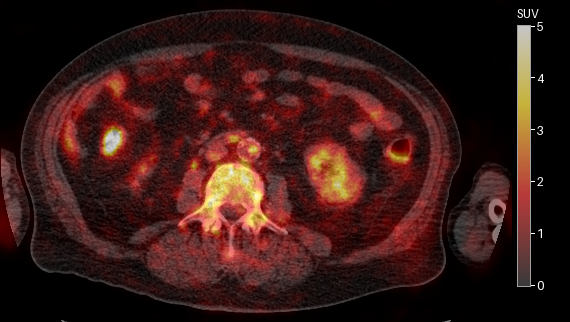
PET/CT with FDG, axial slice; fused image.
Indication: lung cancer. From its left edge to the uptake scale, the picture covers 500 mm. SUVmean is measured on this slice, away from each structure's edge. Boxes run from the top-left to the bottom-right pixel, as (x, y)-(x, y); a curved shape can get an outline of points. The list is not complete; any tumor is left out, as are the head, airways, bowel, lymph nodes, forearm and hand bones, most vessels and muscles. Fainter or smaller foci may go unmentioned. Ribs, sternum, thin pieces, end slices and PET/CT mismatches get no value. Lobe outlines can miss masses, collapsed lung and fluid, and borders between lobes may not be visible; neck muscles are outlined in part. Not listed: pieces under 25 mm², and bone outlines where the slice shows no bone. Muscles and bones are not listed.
Abdominal level.
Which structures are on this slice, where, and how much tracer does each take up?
Left kidney, (304, 143)-(365, 201), mean SUV 2.6. Right kidney: (138, 165)-(151, 178). Aorta (237, 137)-(260, 161): mean SUV 2.2. IVC (204, 142)-(227, 161): mean SUV 1.9.
On PET there is increased uptake at (335, 182)-(339, 187), in or next to the left kidney (SUV up to 4.4 here).
Further areas of uptake in the abdomen or pelvis: (105, 130)-(120, 152); peak above the display maximum of SUV 5.